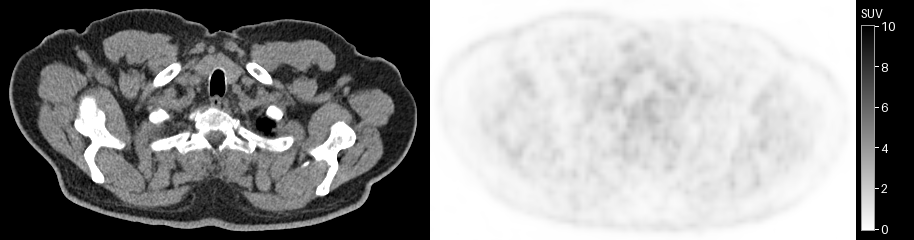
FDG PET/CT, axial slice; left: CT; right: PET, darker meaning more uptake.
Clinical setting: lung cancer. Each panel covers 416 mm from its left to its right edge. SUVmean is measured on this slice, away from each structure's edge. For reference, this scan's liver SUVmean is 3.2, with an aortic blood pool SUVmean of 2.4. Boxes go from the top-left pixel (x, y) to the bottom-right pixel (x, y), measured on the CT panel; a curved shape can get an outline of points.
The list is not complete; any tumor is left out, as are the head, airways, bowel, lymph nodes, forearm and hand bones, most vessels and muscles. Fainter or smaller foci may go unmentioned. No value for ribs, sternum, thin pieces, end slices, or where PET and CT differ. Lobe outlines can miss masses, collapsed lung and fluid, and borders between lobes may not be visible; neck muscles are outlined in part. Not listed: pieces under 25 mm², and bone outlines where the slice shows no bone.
The slice passes through the thoracic inlet.
| Structure | Location | Uptake |
|---|---|---|
| upper lobe of the left lung | (258, 119) to (271, 132) | - |
| left lobe of the thyroid | (217, 55) to (240, 83) | mean SUV 1.7, below the liver |
| right lobe of the thyroid | (195, 56) to (216, 78) | mean SUV 2.0, below the liver |
| left paraspinal muscles | (221, 150) to (249, 178) | mean SUV 1.2 |
| right paraspinal muscles | (180, 150) to (209, 177) | mean SUV 1.3 |
| left clavicle | (246, 63) to (271, 84) | mean SUV 1.4 |
| right clavicle | (153, 63) to (180, 87) | mean SUV 1.3 |
| right humerus | (78, 96) to (99, 115) | - |
| left scapula | (309, 122) to (354, 194) | mean SUV 1.3 |
| right scapula | outline (97, 111) (102, 112) (109, 133) (123, 143) (121, 147) (100, 148) (96, 152) (94, 161) (103, 177) (102, 182) (93, 180) (84, 156) (91, 140) (75, 126) (78, 116) | mean SUV 1.1 |
| vertebrae (parts of two levels) | (196, 108) to (234, 130) and (223, 130) to (254, 152) and (178, 133) to (209, 152) | mean SUV 2.1 |
| right ribs | (150, 110) to (168, 123) and (152, 131) to (192, 149) | - |
| left ribs | (266, 107) to (282, 120) and outline (236, 121) (241, 128) (260, 138) (291, 138) (291, 144) (282, 150) (261, 147) (259, 144) (253, 146) (236, 131) | - |